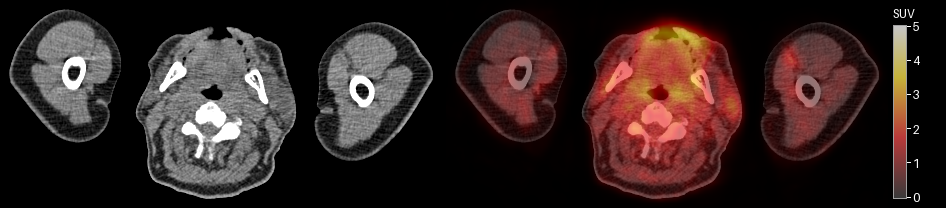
PET/CT with FDG, transverse slice; left: CT; right: fused PET/CT.
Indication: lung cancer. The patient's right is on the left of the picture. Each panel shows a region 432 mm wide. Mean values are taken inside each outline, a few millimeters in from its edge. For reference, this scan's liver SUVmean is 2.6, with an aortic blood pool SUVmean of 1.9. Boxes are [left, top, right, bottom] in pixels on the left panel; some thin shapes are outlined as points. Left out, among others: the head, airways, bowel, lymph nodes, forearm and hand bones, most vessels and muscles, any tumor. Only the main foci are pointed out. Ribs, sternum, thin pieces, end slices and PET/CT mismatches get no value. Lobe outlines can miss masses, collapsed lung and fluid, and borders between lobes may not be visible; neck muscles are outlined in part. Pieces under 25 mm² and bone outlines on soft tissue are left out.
Level of the upper cervical spine.
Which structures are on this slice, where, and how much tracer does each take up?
Outlined structures:
Left humerus: [350, 75, 374, 107]; SUVmean about 0.5
Right humerus: [62, 56, 85, 90]; SUVmean about 0.6
Cervical vertebrae (parts of two levels): [199, 103, 222, 122] and [196, 111, 202, 122] and [216, 114, 224, 125] and [237, 118, 241, 124] and [182, 123, 193, 133] and [225, 123, 235, 128] and [211, 126, 239, 142] and [189, 128, 204, 156]